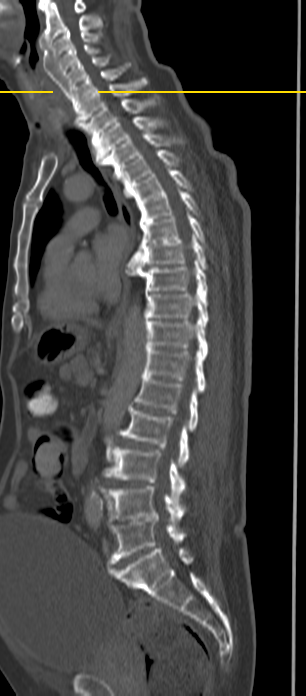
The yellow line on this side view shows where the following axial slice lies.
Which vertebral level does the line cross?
The line crosses the C6 vertebral body.
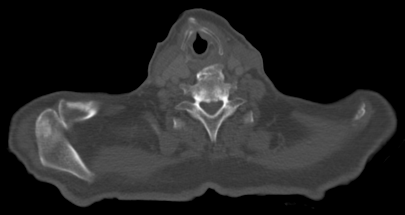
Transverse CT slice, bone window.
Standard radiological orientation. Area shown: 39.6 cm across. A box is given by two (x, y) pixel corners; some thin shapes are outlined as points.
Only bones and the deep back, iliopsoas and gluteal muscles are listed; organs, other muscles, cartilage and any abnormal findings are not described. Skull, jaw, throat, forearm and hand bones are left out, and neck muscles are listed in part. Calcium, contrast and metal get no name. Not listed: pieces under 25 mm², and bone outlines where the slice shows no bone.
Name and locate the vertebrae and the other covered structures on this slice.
Labeled structures:
- Part of C5: (201, 64)-(217, 71)
- C6 vertebra: (181, 67)-(236, 97)
- Part of C7: outline (227, 89) (227, 99) (242, 98) (245, 101) (220, 122) (214, 141) (210, 140) (199, 118) (193, 117) (186, 109) (175, 108) (183, 101) (194, 102) (192, 93) (212, 98)
- Part of T1: (173, 119)-(183, 128) and (244, 112)-(252, 121)
- Left clavicle: (355, 105)-(364, 119)
- Right clavicle: (58, 101)-(98, 127)
- Right scapula: (35, 109)-(93, 179)
- Left deep back muscles (part): (220, 119)-(245, 152)
- Right deep back muscles (part): (181, 122)-(205, 152)